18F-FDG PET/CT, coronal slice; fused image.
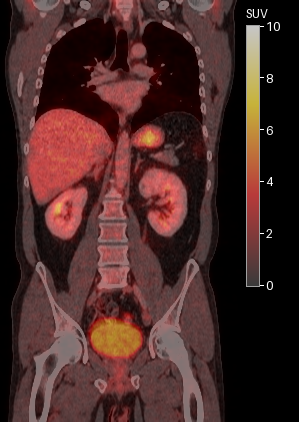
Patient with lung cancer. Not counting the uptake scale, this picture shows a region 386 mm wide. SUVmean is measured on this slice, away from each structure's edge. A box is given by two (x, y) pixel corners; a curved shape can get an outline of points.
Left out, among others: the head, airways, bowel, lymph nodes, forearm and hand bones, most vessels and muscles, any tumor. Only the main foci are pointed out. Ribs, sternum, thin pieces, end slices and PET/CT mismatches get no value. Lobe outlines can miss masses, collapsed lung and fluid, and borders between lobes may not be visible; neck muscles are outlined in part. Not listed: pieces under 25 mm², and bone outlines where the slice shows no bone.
The plane lies in the middle of the trunk.
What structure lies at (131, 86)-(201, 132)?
Left lower lobe, SUVmean 0.7.
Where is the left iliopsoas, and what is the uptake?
Outline (129, 208) (137, 223) (142, 243) (151, 251) (158, 264) (160, 288) (164, 289) (167, 285) (172, 285) (180, 270) (184, 272) (179, 292) (158, 320) (153, 320) (146, 307) (145, 298) (132, 273) (131, 257) (129, 256) (131, 240) (128, 235); SUVmean 0.9.
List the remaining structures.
Left iliac artery: (133, 285)-(145, 308)
Right ribs: (74, 19)-(84, 27) and (56, 30)-(64, 37) and (46, 45)-(50, 50) and (41, 54)-(45, 63) and (37, 68)-(42, 74) and (35, 79)-(41, 87) and (34, 96)-(37, 106) and (30, 116)-(34, 128) and (24, 144)-(27, 155) and (24, 176)-(27, 187)
Pancreas: (157, 150)-(177, 166); SUVmean 1.1
Left adrenal gland: (134, 154)-(142, 172)
Right gluteus minimus: (37, 294)-(52, 344); SUVmean 1.0
Right iliopsoas: outline (92, 208) (95, 208) (95, 224) (97, 225) (97, 237) (95, 238) (97, 260) (95, 261) (94, 273) (83, 298) (80, 312) (74, 320) (54, 299) (49, 286) (48, 274) (50, 274) (51, 280) (58, 291) (70, 290) (70, 266) (79, 247) (86, 221); SUVmean 0.9
Left ribs: (162, 21)-(173, 29) and (183, 32)-(191, 40) and (195, 47)-(199, 53) and (198, 60)-(202, 67) and (199, 73)-(203, 82) and (199, 86)-(203, 97) and (200, 103)-(205, 112) and (203, 126)-(206, 136) and (206, 152)-(210, 160) and (206, 180)-(209, 188)
Right gluteus medius: (18, 272)-(42, 353); SUVmean 0.9
Left upper lobe: (143, 23)-(198, 100); SUVmean 0.6
Left atrium: (103, 81)-(138, 106); SUVmean 2.3
Right clavicle: (80, 0)-(89, 8)
Left femur: (155, 332)-(202, 421); SUVmean 0.6
Inferior vena cava: (94, 128)-(105, 162); SUVmean 2.3
Vertebrae (parts of 7 levels): (115, 0)-(132, 7) and (119, 9)-(130, 20) and (110, 180)-(114, 183) and (105, 188)-(120, 196) and (98, 201)-(125, 218) and (98, 223)-(127, 241) and (98, 246)-(128, 265) and (98, 266)-(128, 286); SUVmean 2.0
Pulmonary artery: (89, 68)-(114, 83) and (133, 66)-(152, 76); SUVmean 1.7
Right adrenal gland: (86, 165)-(102, 181)
Left inferior pubic (ischiopubic) ramus: (131, 375)-(139, 389)
Right femur: (29, 338)-(81, 421); SUVmean 0.6
Left clavicle: (158, 2)-(167, 8)
Right inferior pubic (ischiopubic) ramus: (94, 379)-(105, 393); SUVmean 1.4
Right iliac vein: (87, 291)-(95, 305)
Left kidney: (138, 169)-(187, 235); SUVmean 2.8
Left gluteus minimus: (180, 296)-(195, 344); SUVmean 0.8
Right humerus: (32, 0)-(58, 12); SUVmean 0.4
Left gluteus medius: (189, 274)-(210, 342); SUVmean 0.9
Right upper lobe: (42, 19)-(114, 85); SUVmean 0.6
Right ilium and acetabulum: outline (38, 261) (44, 266) (48, 290) (53, 299) (78, 324) (83, 332) (87, 354) (84, 363) (78, 347) (69, 338) (54, 337) (56, 321) (54, 320) (51, 302) (44, 283) (35, 269); SUVmean 1.0
Right kidney: (45, 188)-(86, 237); SUVmean 3.1
Right lower lobe: (35, 92)-(117, 140); SUVmean 0.9
Left scapula: (176, 0)-(181, 3) and (200, 13)-(204, 14)
Left external iliac vein: (142, 309)-(150, 325); SUVmean 1.8
Portal and splenic vein: (153, 152)-(161, 158)
Left ilium and acetabulum: outline (189, 259) (193, 259) (197, 264) (197, 269) (189, 281) (182, 298) (177, 317) (179, 331) (162, 335) (152, 345) (154, 353) (152, 357) (148, 346) (151, 328) (164, 316) (164, 313) (178, 297) (184, 284) (186, 266); SUVmean 1.0
Liver: (27, 109)-(100, 203) and (104, 135)-(111, 155); SUVmean 3.4
Left humerus: (187, 0)-(213, 12); SUVmean 0.3
Aorta: (115, 131)-(128, 187) and (131, 45)-(145, 57); SUVmean 2.2
Right scapula: (17, 73)-(22, 95) and (39, 11)-(45, 16) and (64, 0)-(68, 3)
Right middle lobe: (41, 81)-(90, 93); SUVmean 0.6
Stomach: (132, 126)-(163, 147); SUVmean 4.2; within 1 cm of its outline or inside it: peak SUV 6.5 in this picture
Left iliac vein: (123, 285)-(131, 292)
Urinary bladder: (91, 324)-(141, 355); peak SUV 6.4 in this picture
On PET there is increased uptake at (54, 203)-(61, 215), in or next to the right kidney (peak SUV 6.2 in this picture).